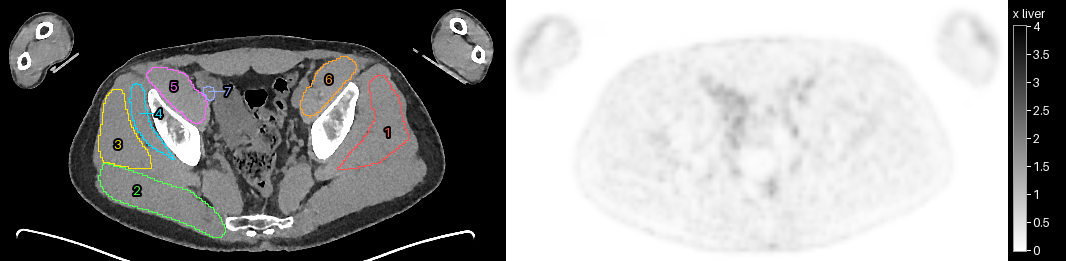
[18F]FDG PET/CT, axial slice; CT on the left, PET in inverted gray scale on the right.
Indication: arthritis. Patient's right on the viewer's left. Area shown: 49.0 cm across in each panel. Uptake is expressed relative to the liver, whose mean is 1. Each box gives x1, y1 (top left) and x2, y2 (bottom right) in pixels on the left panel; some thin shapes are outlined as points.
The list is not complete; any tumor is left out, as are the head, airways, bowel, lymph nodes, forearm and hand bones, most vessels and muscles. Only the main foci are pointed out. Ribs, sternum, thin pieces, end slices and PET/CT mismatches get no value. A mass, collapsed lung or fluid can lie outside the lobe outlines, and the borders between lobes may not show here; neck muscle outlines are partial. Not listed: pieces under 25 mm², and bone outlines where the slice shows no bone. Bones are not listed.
Pelvis.
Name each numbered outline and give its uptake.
1: left gluteus medius, mean uptake 0.3 times the liver's
2: right gluteus maximus, mean uptake 0.2 times the liver's
3: right gluteus medius, mean uptake 0.3 times the liver's
4: right gluteus minimus, mean uptake 0.3 times the liver's
5: right iliopsoas, mean uptake 0.3 times the liver's
6: left iliopsoas, mean uptake 0.3 times the liver's
7: right external iliac vein
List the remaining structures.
Left external iliac artery: x1=300 y1=76 x2=308 y2=88
Right external iliac artery: x1=195 y1=78 x2=205 y2=88
Left external iliac vein: x1=292 y1=86 x2=304 y2=106
Left gluteus maximus: outline 409,140 421,166 418,179 410,186 339,212 310,231 295,228 299,213 315,193 331,181 376,166; mean uptake 0.2 times the liver's
Left gluteus minimus: x1=345 y1=81 x2=371 y2=148; mean uptake 0.4 times the liver's